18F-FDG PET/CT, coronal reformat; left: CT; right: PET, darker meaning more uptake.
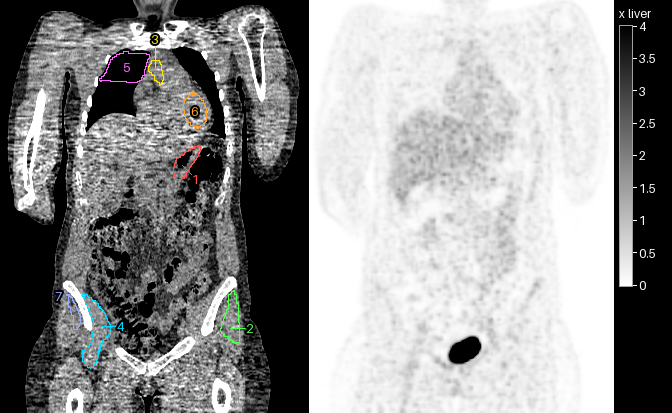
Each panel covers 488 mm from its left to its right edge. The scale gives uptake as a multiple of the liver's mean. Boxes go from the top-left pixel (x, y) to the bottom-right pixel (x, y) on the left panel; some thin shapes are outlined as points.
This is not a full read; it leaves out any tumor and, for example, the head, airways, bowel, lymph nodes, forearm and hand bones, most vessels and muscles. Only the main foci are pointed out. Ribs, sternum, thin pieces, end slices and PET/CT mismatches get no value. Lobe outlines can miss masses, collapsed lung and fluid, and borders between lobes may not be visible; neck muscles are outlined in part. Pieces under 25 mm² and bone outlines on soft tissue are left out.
The plane lies in the front part of the trunk.
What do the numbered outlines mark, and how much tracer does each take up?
1: stomach, mean uptake 0.5 times the liver's
2: left gluteus medius, mean uptake 0.2 times the liver's
3: aorta, mean uptake 0.8 times the liver's
4: right iliopsoas, mean uptake 0.2 times the liver's
5: right upper lobe, mean uptake 0.2 times the liver's
6: left ventricle, mean uptake 0.7 times the liver's
7: right gluteus minimus, mean uptake 0.2 times the liver's
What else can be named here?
Urinary bladder: (151, 353) to (159, 359)
Gallbladder: (101, 193) to (122, 217); mean uptake 0.3 times the liver's
Liver: (82, 114) to (200, 223); here 1.0 times the whole liver's mean
Right lower lobe: (88, 123) to (91, 126)
Right middle lobe: (87, 81) to (137, 123); mean uptake 0.3 times the liver's
Left upper lobe: outline (181, 48) (198, 54) (207, 69) (212, 73) (217, 99) (222, 110) (224, 127) (224, 135) (222, 137) (211, 132) (215, 122) (215, 114) (203, 89) (185, 71) (173, 53) (173, 51); mean uptake 0.2 times the liver's
Pancreas: (135, 179) to (159, 203) and (168, 174) to (178, 192); mean uptake 0.6 times the liver's
Myocardium: (172, 86) to (211, 131); mean uptake 0.5 times the liver's
Right atrium: (132, 75) to (153, 112); mean uptake 0.7 times the liver's
Right ventricle: (146, 75) to (189, 131); mean uptake 0.8 times the liver's
Left external iliac artery: (181, 318) to (183, 326)
Right external iliac or femoral artery: (111, 324) to (112, 329)
Left external iliac or femoral vein: (176, 324) to (183, 336)
Right external iliac or femoral vein: (109, 330) to (114, 340)
Pulmonary artery: (167, 66) to (184, 75); mean uptake 0.9 times the liver's
Right gluteus medius: (56, 305) to (69, 336); mean uptake 0.3 times the liver's
Left gluteus minimus: (215, 300) to (227, 330) and (221, 337) to (227, 345); mean uptake 0.3 times the liver's
Left iliopsoas: outline (220, 283) (219, 289) (199, 326) (194, 333) (190, 333) (184, 327) (187, 306) (197, 303) and (198, 347) to (216, 377); mean uptake 0.3 times the liver's
Left ilium: outline (228, 277) (234, 277) (236, 285) (220, 299) (211, 330) (206, 336) (203, 336) (201, 327) (207, 310) (214, 301) (221, 284); mean uptake 0.6 times the liver's
Left acetabulum and pubic bone: outline (188, 335) (194, 337) (195, 340) (187, 352) (171, 359) (155, 375) (148, 374) (148, 365) (153, 365) (164, 359) (178, 341); mean uptake 0.7 times the liver's
Right ilium: outline (66, 280) (69, 280) (80, 294) (86, 306) (92, 329) (87, 330) (78, 303) (73, 294) (64, 288) (63, 283); mean uptake 0.5 times the liver's
Right pubic bone: (115, 347) to (145, 374); mean uptake 0.9 times the liver's
Left clavicle: (163, 21) to (187, 37); mean uptake 0.3 times the liver's
Right clavicle: (131, 23) to (142, 36)
Left femur: (212, 378) to (230, 412); mean uptake 0.3 times the liver's
Right femur: (65, 388) to (82, 412); mean uptake 0.3 times the liver's
Left humerus: (238, 13) to (264, 102); mean uptake 0.3 times the liver's
Right humerus: (23, 88) to (44, 205); mean uptake 0.3 times the liver's
Sternum: (135, 31) to (170, 49)
Right ribs: (105, 56) to (109, 62) and (94, 76) to (97, 85) and (87, 95) to (90, 106) and (82, 110) to (86, 119) and (80, 124) to (84, 134) and (77, 145) to (81, 156) and (76, 171) to (81, 185) and (80, 199) to (84, 203)
Left ribs: (202, 51) to (206, 58) and (215, 72) to (218, 80) and (219, 89) to (222, 99) and (223, 105) to (227, 115) and (225, 123) to (229, 132) and (228, 142) to (231, 154) and (223, 168) to (228, 181) and (216, 192) to (224, 203)
Increased uptake in or close to the urinary bladder lies at (139, 337) to (171, 364); peak above 4 times the liver's mean, the top of the scale. The bladder's area of uptake on PET is larger than its outline on the CT.